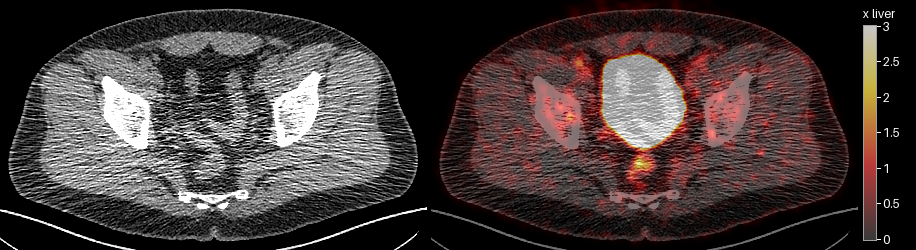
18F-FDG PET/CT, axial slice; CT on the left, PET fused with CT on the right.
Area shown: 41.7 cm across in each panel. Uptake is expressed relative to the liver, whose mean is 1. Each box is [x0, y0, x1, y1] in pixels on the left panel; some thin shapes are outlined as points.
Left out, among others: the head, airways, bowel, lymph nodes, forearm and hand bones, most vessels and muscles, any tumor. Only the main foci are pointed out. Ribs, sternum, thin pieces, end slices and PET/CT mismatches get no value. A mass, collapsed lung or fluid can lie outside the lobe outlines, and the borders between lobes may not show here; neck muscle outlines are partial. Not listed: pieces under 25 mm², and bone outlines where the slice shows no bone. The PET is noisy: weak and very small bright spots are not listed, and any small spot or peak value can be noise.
Pelvis.
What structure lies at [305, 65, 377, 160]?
Left gluteus medius, mean uptake 0.2 times the liver's.
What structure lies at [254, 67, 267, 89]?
Left external iliac vein.
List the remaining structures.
Right external iliac artery: [139, 56, 150, 66]
Right gluteus maximus: [44, 144, 180, 212]; mean uptake 0.2 times the liver's
Left gluteus maximus: outline 376,136 383,142 386,160 383,167 369,177 311,190 263,212 248,209 251,196 285,171 338,159; mean uptake 0.2 times the liver's
Right iliopsoas: [91, 51, 152, 96]; mean uptake 0.3 times the liver's
Left iliopsoas: [265, 45, 326, 95]; mean uptake 0.3 times the liver's
Left external iliac artery: [265, 56, 278, 67]
Right ilium and acetabulum: [102, 76, 149, 149]; mean uptake 0.6 times the liver's
Right gluteus medius: [44, 81, 95, 158]; mean uptake 0.2 times the liver's
Right external iliac vein: [150, 67, 163, 86]
Left ilium and acetabulum: [273, 71, 321, 146]; mean uptake 0.5 times the liver's
Sacrum: [179, 191, 229, 209] and [233, 190, 247, 198]
Left gluteus minimus: [310, 70, 340, 140]; mean uptake 0.3 times the liver's
Right gluteus minimus: [76, 85, 118, 141]; mean uptake 0.2 times the liver's
Further areas of uptake in the abdomen or pelvis: [171, 54, 255, 149] and [206, 159, 211, 166]; highest among them: peak above 3 times the liver's mean, the top of the scale.